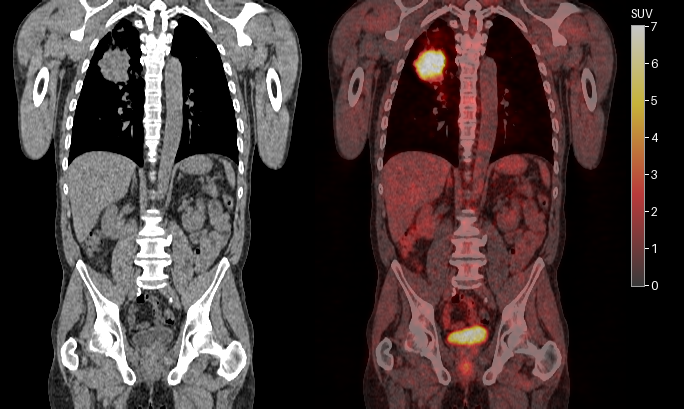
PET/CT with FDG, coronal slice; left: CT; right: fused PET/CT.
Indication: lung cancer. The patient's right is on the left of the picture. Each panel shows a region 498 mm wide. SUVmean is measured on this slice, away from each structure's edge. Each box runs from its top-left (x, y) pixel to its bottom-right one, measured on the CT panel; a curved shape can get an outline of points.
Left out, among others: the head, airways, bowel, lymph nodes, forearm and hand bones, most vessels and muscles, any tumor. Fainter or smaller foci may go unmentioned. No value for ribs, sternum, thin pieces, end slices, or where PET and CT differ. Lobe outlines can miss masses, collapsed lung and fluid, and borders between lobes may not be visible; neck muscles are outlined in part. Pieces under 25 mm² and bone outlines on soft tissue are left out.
The plane lies in the middle of the trunk.
| Structure | Location | Uptake |
|---|---|---|
| left adrenal | (178, 173) to (181, 179) | - |
| right adrenal | (131, 173) to (135, 192) | - |
| bladder | (133, 328) to (171, 344) | peak above the display maximum of SUV 7 |
| left kidney | (181, 197) to (205, 230) | mean SUV 1.2 |
| right kidney | (100, 204) to (122, 237) | mean SUV 1.6 |
| liver | (68, 150) to (134, 241) | mean SUV 1.4 |
| lower lobe of the left lung | (175, 77) to (237, 162) | mean SUV 0.4 |
| lower lobe of the right lung | (68, 83) to (143, 164) | mean SUV 0.4 |
| upper lobe of the left lung | (171, 17) to (228, 89) | mean SUV 0.4 |
| upper lobe of the right lung | outline (100, 39) (101, 52) (96, 58) (96, 67) (100, 78) (104, 83) (112, 84) (120, 90) (122, 86) (127, 91) (115, 91) (110, 95) (78, 100) (81, 95) (82, 83) (86, 78) (86, 71) | mean SUV 0.3 |
| pancreas | (203, 182) to (216, 194) | mean SUV 1.2 |
| spleen | (219, 158) to (234, 185) | mean SUV 1.3 |
| stomach with its contents | (180, 154) to (212, 173) | mean SUV 1.7 |
| aorta | (157, 58) to (181, 194) | mean SUV 1.1 |
| left iliac vein | (159, 283) to (179, 309) | mean SUV 0.9 |
| right iliac vein | (129, 281) to (135, 297) | - |
| right common iliac vein | (135, 270) to (138, 275) | - |
| left paraspinal muscles | (164, 0) to (176, 5) | - |
| right paraspinal muscles | (136, 0) to (149, 7) | - |
| left gluteus maximus | (219, 390) to (229, 408) | - |
| right gluteus maximus | (72, 383) to (87, 408) | mean SUV 0.4 |
| left gluteus medius | (222, 270) to (243, 337) | mean SUV 1.0 |
| right gluteus medius | (59, 270) to (81, 340) | mean SUV 0.9 |
| left gluteus minimus | (210, 291) to (226, 339) | mean SUV 0.9 |
| right gluteus minimus | outline (84, 285) (93, 298) (96, 310) (95, 318) (90, 331) (83, 337) (74, 339) (74, 336) (80, 333) (86, 320) (86, 298) (82, 292) | mean SUV 0.6 |
| left iliopsoas muscle | (169, 221) to (215, 305) | mean SUV 0.7 |
| right iliopsoas muscle | (87, 220) to (134, 303) | mean SUV 0.7 |
| left iliac bone, acetabulum and ischium | outline (223, 257) (226, 257) (228, 265) (210, 298) (210, 305) (207, 310) (210, 333) (196, 336) (193, 342) (199, 352) (191, 358) (179, 382) (177, 384) (168, 384) (168, 371) (175, 368) (178, 363) (187, 311) (210, 286) | mean SUV 0.9 |
| right iliac bone, acetabulum and ischium | outline (79, 259) (85, 265) (85, 269) (97, 290) (114, 302) (118, 308) (118, 324) (124, 357) (134, 375) (132, 384) (124, 382) (120, 371) (117, 369) (115, 358) (106, 354) (107, 349) (114, 342) (114, 338) (112, 337) (111, 340) (106, 333) (101, 333) (95, 329) (98, 316) (96, 304) (76, 265) | mean SUV 0.9 |
| sacrum | (142, 283) to (163, 288) | - |
| left femur | (192, 330) to (245, 380) | mean SUV 0.6 |
| right femur | (60, 338) to (77, 370) and (89, 330) to (111, 352) | mean SUV 0.6 |
| left humerus | (266, 68) to (280, 110) | mean SUV 0.5 |
| right humerus | (33, 68) to (47, 106) | mean SUV 0.5 |
| left scapula | outline (207, 4) (227, 19) (237, 17) (245, 4) (257, 4) (261, 10) (255, 12) (243, 26) (243, 31) (250, 38) (250, 44) (239, 46) (236, 30) (232, 24) (223, 18) (219, 18) | mean SUV 0.9 |
| right scapula | outline (79, 0) (85, 0) (85, 3) (90, 8) (97, 8) (108, 0) (111, 1) (86, 19) (82, 37) (80, 40) (75, 40) (71, 38) (71, 30) (79, 30) (86, 16) (86, 9) | mean SUV 0.6 |
| vertebrae (parts of 16 levels) | (149, 0) to (165, 10) and (134, 4) to (153, 20) and (159, 6) to (177, 20) and (145, 21) to (152, 29) and (161, 21) to (166, 31) and (145, 36) to (165, 50) and (144, 51) to (163, 65) and (145, 64) to (163, 78) and (145, 79) to (160, 91) and (144, 94) to (160, 106) and (143, 109) to (160, 121) and (144, 124) to (160, 138) and (145, 141) to (158, 155) and (148, 158) to (155, 162) and (147, 208) to (158, 211) and (139, 216) to (163, 234) and (136, 235) to (171, 256) and (134, 259) to (170, 279) | mean SUV 1.4 |
| right ribs | outline (130, 6) (132, 8) (130, 12) (127, 12) (124, 16) (120, 16) (114, 22) (106, 25) (112, 15) (118, 13) (122, 9) (129, 8) and (135, 21) to (141, 27) and (140, 34) to (146, 42) and (90, 39) to (97, 50) and (141, 45) to (144, 53) and (82, 60) to (88, 72) and (75, 81) to (81, 93) and (70, 99) to (75, 110) and (67, 116) to (72, 128) and (65, 135) to (69, 147) and (63, 158) to (67, 168) and (64, 184) to (67, 192) | - |
| left ribs | outline (183, 6) (184, 8) (190, 9) (197, 17) (204, 19) (209, 24) (210, 31) (208, 31) (193, 16) (188, 16) (184, 12) (179, 12) (178, 9) and (169, 21) to (176, 27) and (167, 34) to (171, 42) and (217, 45) to (224, 53) and (166, 49) to (169, 53) and (224, 64) to (230, 74) and (229, 81) to (234, 93) and (233, 99) to (239, 112) and (237, 118) to (242, 132) and (237, 139) to (242, 151) and (239, 159) to (242, 172) and (238, 188) to (242, 196) | - |
Increased uptake in the chest, right of the midline, next to the upper lobe of the right lung covers (99, 47) to (131, 82) (peak above the display maximum of SUV 7).